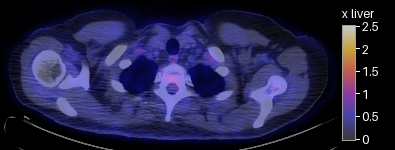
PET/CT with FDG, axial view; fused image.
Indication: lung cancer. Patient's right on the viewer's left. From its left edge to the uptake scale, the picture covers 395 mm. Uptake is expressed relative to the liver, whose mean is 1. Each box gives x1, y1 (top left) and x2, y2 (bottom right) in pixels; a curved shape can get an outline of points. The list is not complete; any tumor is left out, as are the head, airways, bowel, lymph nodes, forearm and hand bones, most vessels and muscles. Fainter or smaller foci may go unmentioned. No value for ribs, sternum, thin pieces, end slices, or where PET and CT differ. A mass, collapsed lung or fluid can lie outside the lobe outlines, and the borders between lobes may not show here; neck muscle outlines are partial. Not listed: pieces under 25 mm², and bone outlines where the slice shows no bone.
Lower neck and top of the chest.
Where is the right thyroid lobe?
At x1=161 y1=35 x2=171 y2=47.
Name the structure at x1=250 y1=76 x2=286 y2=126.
Left scapula, mean uptake 0.5 times the liver's.
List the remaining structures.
Left upper lobe: x1=190 y1=65 x2=222 y2=95
Right clavicle: x1=106 y1=46 x2=125 y2=63
Left ribs: x1=216 y1=60 x2=228 y2=75 and x1=216 y1=91 x2=231 y2=99
Right scapula: x1=57 y1=67 x2=88 y2=88 and x1=57 y1=97 x2=75 y2=115; mean uptake 0.4 times the liver's
Right humerus: x1=33 y1=50 x2=66 y2=87; mean uptake 0.2 times the liver's
Left clavicle: x1=209 y1=47 x2=223 y2=62
Right deep back muscles: x1=141 y1=96 x2=165 y2=116; mean uptake 0.3 times the liver's
Left thyroid lobe: x1=174 y1=36 x2=187 y2=46
Right upper lobe: x1=121 y1=58 x2=156 y2=91
Right ribs: x1=117 y1=57 x2=130 y2=68 and x1=112 y1=81 x2=124 y2=91
Vertebrae (parts of two levels): x1=163 y1=64 x2=184 y2=74 and outline 165,73 182,77 184,86 194,93 182,97 172,106 168,120 166,102 154,92
Left deep back muscles: x1=174 y1=98 x2=198 y2=118; mean uptake 0.4 times the liver's